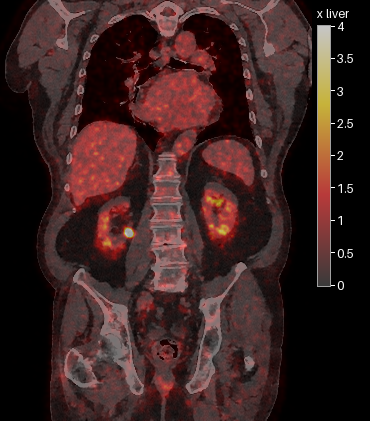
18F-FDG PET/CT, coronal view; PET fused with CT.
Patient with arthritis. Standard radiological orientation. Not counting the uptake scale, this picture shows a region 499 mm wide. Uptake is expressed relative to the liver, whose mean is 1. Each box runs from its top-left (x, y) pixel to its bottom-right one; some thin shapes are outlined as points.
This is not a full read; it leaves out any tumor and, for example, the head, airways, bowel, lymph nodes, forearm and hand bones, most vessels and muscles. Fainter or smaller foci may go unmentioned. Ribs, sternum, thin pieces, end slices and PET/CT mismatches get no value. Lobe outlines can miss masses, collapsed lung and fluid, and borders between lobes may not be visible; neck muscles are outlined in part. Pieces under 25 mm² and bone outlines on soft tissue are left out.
The plane lies in the back part of the trunk.
Right adrenal gland: (132, 155) to (139, 168). The left kidney is at (201, 181) to (237, 235). Right kidney at (97, 195) to (129, 248). Liver (70, 120) to (135, 204): here 1.1 times the whole liver's mean. Left lower lobe, (197, 79) to (254, 141), mean uptake 0.2 times the liver's. Right lower lobe (79, 79) to (160, 149): mean uptake 0.2 times the liver's. Left upper lobe, (183, 12) to (242, 83), mean uptake 0.3 times the liver's. Right upper lobe, (86, 14) to (155, 85), mean uptake 0.3 times the liver's. The spleen is at (202, 139) to (254, 184), mean uptake 0.8 times the liver's. The left atrium is at (147, 76) to (206, 123), mean uptake 1.0 times the liver's. Aorta (175, 30) to (195, 55) and (172, 130) to (195, 154): mean uptake 0.9 times the liver's. Right iliac vein: (139, 291) to (146, 308). The pulmonary artery is at (190, 50) to (206, 64), mean uptake 1.0 times the liver's. The left deep back muscles are at (174, 0) to (187, 4). Right deep back muscles at (143, 0) to (157, 4). Left gluteus maximus, outline (263, 340) (265, 340) (267, 356) (263, 366) (262, 384) (256, 396) (256, 405) (251, 418) (249, 420) (222, 420) (224, 407) (230, 403) (242, 386) (255, 378) (261, 369) (261, 362) (257, 352) (261, 348), mean uptake 0.3 times the liver's. Right gluteus maximus at (79, 407) to (87, 420). Left gluteus medius, (228, 271) to (263, 351), mean uptake 0.2 times the liver's. The right gluteus medius is at (61, 285) to (86, 350), mean uptake 0.3 times the liver's. Left gluteus minimus: (222, 314) to (229, 341). Right gluteus minimus, outline (82, 291) (87, 292) (97, 302) (102, 310) (103, 319) (96, 338) (91, 343) (76, 349) (77, 345) (88, 338) (92, 328) (92, 312) (82, 296), mean uptake 0.3 times the liver's. Left psoas (183, 200) to (201, 264): mean uptake 0.2 times the liver's. The left iliacus is at (206, 276) to (229, 294), mean uptake 0.1 times the liver's. The right iliopsoas is at outline (146, 204) (150, 214) (146, 224) (149, 235) (150, 260) (137, 283) (129, 287) (128, 299) (125, 303) (118, 303) (106, 298) (96, 290) (92, 280) (107, 284) (113, 289) (123, 289) (127, 286) (129, 247) (141, 219) (141, 212), mean uptake 0.2 times the liver's. Left hip bone outline (239, 262) (242, 262) (246, 268) (229, 287) (219, 304) (221, 340) (217, 353) (211, 360) (213, 373) (205, 388) (190, 393) (185, 388) (185, 385) (195, 373) (200, 340) (204, 334) (205, 317) (202, 313) (202, 306) (206, 299) (213, 299) (226, 289) (235, 275) (235, 267): mean uptake 0.3 times the liver's. Right ilium, acetabulum and ischium outline (79, 269) (83, 269) (86, 278) (96, 291) (115, 304) (126, 307) (126, 328) (128, 329) (131, 361) (135, 375) (142, 384) (142, 393) (138, 395) (130, 390) (124, 369) (113, 360) (115, 358) (113, 356) (118, 350) (115, 340) (105, 338) (101, 334) (101, 327) (104, 323) (104, 314) (101, 306) (81, 285) (73, 281) (73, 276): mean uptake 0.3 times the liver's. Sacrum: (155, 285) to (182, 291). Left femur: (245, 356) to (254, 369). Right femur, (63, 334) to (120, 386), mean uptake 0.2 times the liver's. Left scapula outline (269, 0) (277, 0) (277, 3) (276, 3) (273, 6) (271, 6) (270, 7) (270, 8) (269, 8) (267, 10) (264, 10) (263, 11) (263, 14) (262, 15) (262, 16) (263, 17) (263, 20) (264, 21) (265, 21) (265, 25) (266, 26) (267, 26) (267, 33) (266, 33) (266, 26) (265, 25) (264, 25) (264, 22) (262, 20) (260, 15) (257, 13) (257, 11) (256, 10) (253, 10) (251, 8) (250, 8) (250, 7) (249, 6) (246, 6) (245, 5) (243, 5) (242, 4) (241, 4) (244, 4) (245, 5) (247, 5) (250, 7) (252, 7) (252, 8) (253, 9) (261, 9) (262, 8) (262, 7) (263, 7) (264, 6) (264, 5) (265, 5) (268, 3) and (264, 35) to (273, 55) and (225, 0) to (239, 3): mean uptake 0.3 times the liver's. The right scapula is at outline (49, 0) (61, 0) (69, 11) (81, 11) (67, 22) (65, 31) (66, 48) (62, 48) (56, 43) (57, 37) (62, 37) (65, 34) (65, 20) (49, 3), mean uptake 0.4 times the liver's. Vertebrae (parts of 9 levels), (151, 1) to (182, 11) and (152, 10) to (182, 33) and (160, 152) to (172, 155) and (154, 159) to (179, 176) and (151, 180) to (181, 198) and (150, 202) to (181, 220) and (150, 225) to (182, 245) and (152, 244) to (189, 266) and (151, 266) to (187, 285), mean uptake 0.5 times the liver's. Right ribs: (142, 10) to (153, 18) and (108, 15) to (123, 23) and (90, 35) to (97, 41) and (83, 51) to (89, 60) and (79, 69) to (84, 75) and (77, 85) to (82, 94) and (75, 105) to (81, 114) and (70, 126) to (75, 138) and (66, 152) to (71, 163) and (65, 184) to (68, 190). The left ribs are at outline (199, 6) (213, 9) (218, 14) (212, 13) (211, 11) (197, 11) (196, 13) (190, 14) (180, 20) (180, 15) (183, 12) and (230, 24) to (237, 30) and (238, 39) to (245, 45) and (242, 54) to (248, 60) and (244, 69) to (249, 78) and (246, 89) to (251, 99) and (249, 111) to (255, 123) and (255, 136) to (260, 148) and (261, 170) to (266, 178) and (266, 199) to (269, 203).
Increased uptake in or close to the left kidney lies at (207, 196) to (222, 205), (216, 225) to (228, 234) and (226, 207) to (229, 210); highest among them: peak uptake 3.1 times the liver's mean. Increased uptake in or close to the right kidney lies at (103, 241) to (110, 245), (105, 217) to (107, 220) and (124, 227) to (133, 238); highest among them: peak above 4 times the liver's mean, the top of the scale.